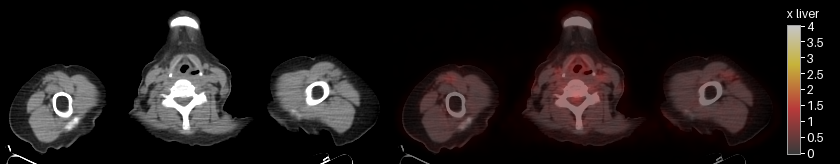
PET/CT with FDG, axial slice; CT on the left, PET fused with CT on the right.
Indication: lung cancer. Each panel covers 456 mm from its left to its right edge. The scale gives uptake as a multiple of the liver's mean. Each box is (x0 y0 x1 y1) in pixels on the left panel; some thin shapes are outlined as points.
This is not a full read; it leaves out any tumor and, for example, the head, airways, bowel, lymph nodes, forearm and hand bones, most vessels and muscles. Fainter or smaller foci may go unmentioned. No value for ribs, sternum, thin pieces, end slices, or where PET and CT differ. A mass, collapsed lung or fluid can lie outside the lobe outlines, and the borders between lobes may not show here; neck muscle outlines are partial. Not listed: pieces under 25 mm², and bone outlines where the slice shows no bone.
Level of the middle cervical spine.
| Structure | Location | Uptake |
|---|---|---|
| left deep back muscles (part) | (191 109 206 126) | - |
| right deep back muscles (part) | (160 111 177 125) | - |
| left humerus | (306 81 328 105) | mean uptake 0.2 times the liver's |
| right humerus | (53 92 71 116) | mean uptake 0.2 times the liver's |
| cervical vertebrae (parts of two levels) | (175 80 190 87) and outline 173,86 192,86 195,94 203,93 205,98 189,110 186,128 183,126 182,114 175,107 163,104 165,98 162,94 169,95 | - |